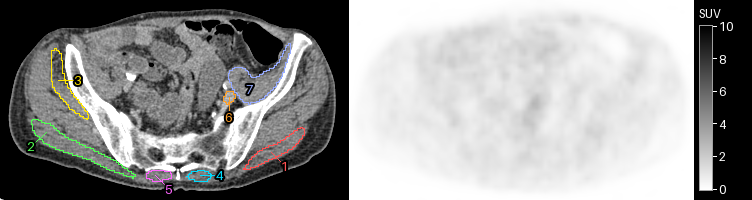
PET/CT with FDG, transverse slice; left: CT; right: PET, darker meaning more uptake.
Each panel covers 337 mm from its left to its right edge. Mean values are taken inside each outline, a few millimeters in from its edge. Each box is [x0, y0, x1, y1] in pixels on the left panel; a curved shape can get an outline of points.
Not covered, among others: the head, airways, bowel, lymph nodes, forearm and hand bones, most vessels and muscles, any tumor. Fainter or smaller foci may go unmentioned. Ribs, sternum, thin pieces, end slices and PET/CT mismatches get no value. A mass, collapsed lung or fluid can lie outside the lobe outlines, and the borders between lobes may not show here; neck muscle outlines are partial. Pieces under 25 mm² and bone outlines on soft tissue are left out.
Pelvis.
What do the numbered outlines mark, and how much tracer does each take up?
1: left gluteus maximus, mean SUV 0.7
2: right gluteus maximus, mean SUV 0.7
3: right gluteus minimus, mean SUV 0.7
4: left paraspinal muscles
5: right paraspinal muscles
6: left iliac vein
7: left iliopsoas muscle, mean SUV 1.0
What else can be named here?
Left iliac artery: [223, 80, 230, 89]
Right iliac artery: [126, 71, 135, 79]
Right iliac vein: [123, 80, 131, 90]
Left gluteus medius: outline 316,65 325,77 325,92 319,106 265,143 256,144 266,120 308,92 313,81 311,70; mean SUV 0.9
Right gluteus medius: outline 40,54 45,57 51,95 99,134 98,143 72,135 58,124 42,121 32,112 28,95 29,68 34,57; mean SUV 0.8
Left gluteus minimus: outline 305,62 310,67 310,76 304,92 285,106 274,110 274,103 293,86 297,71; mean SUV 0.7
Right iliopsoas muscle: outline 74,40 82,43 88,58 103,70 121,70 121,89 111,98 103,98 92,86 83,69 82,57 72,44; mean SUV 1.2
Left iliac bone: outline 296,33 304,34 310,44 299,57 292,84 261,117 244,158 236,166 226,169 237,111 264,99 277,86 285,72; mean SUV 1.2
Right iliac bone: outline 66,45 78,51 82,69 94,92 119,114 128,145 128,159 124,164 112,155 91,114 69,86 65,67; mean SUV 1.2
Sacrum: [120, 114, 235, 172]; mean SUV 1.1